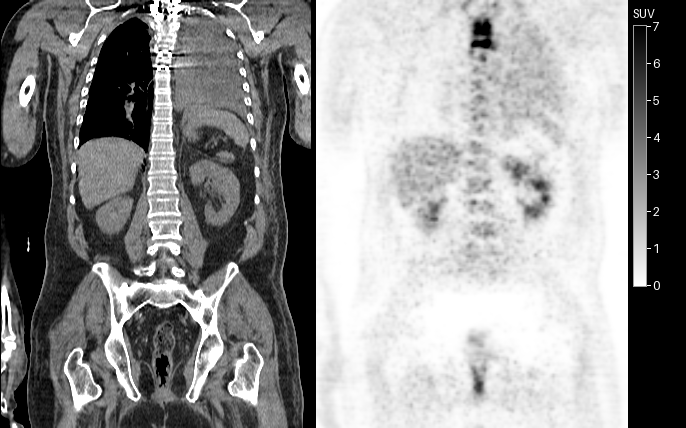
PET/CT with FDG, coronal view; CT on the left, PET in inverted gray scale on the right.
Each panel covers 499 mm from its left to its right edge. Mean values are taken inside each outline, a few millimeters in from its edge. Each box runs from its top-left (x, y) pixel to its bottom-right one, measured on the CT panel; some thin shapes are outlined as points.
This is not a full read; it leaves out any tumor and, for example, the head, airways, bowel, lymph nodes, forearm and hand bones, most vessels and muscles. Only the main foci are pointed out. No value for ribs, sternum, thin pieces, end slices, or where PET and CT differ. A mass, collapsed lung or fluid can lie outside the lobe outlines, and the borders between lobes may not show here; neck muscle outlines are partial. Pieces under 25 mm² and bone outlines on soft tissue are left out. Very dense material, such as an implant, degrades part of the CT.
The plane lies in the back part of the trunk.
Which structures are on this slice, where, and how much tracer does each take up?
On this slice:
- Left kidney: (190, 160) to (239, 224); SUVmean about 3.0
- Right kidney: (96, 195) to (132, 234); SUVmean about 2.5
- Liver: (77, 137) to (142, 207); SUVmean about 1.9
- Right lower lobe: (80, 66) to (151, 144) and (144, 84) to (151, 93); SUVmean about 0.4
- Right upper lobe: (96, 17) to (150, 72); SUVmean about 0.5
- Pancreas: (218, 152) to (231, 162); SUVmean about 1.6
- Spleen: (186, 109) to (248, 147); SUVmean about 1.6
- Stomach: (185, 131) to (198, 142)
- Aorta: (174, 56) to (193, 112); SUVmean about 1.7
- Portal and splenic vein: (214, 141) to (217, 145)
- Right gluteus maximus: (52, 327) to (61, 343)
- Left gluteus medius: (226, 274) to (271, 343); SUVmean about 0.4
- Right gluteus medius: (60, 272) to (103, 354); SUVmean about 0.4
- Left gluteus minimus: (218, 304) to (229, 339)
- Right gluteus minimus: (104, 317) to (107, 328)
- Left psoas: (180, 195) to (203, 267); SUVmean about 1.0
- Left iliacus: (204, 274) to (221, 292); SUVmean about 0.4
- Right psoas: (124, 193) to (145, 260); SUVmean about 0.7
- Right iliopsoas: (113, 272) to (118, 281)
- Left ilium, acetabulum and ischium: outline (230, 263) (235, 263) (238, 271) (232, 281) (228, 283) (228, 286) (225, 287) (216, 308) (216, 326) (223, 344) (223, 350) (207, 372) (198, 389) (195, 401) (190, 403) (186, 399) (186, 394) (193, 382) (196, 353) (202, 337) (202, 329) (194, 317) (203, 301) (203, 297) (211, 297) (222, 286); SUVmean about 0.2
- Right ilium, acetabulum and ischium: outline (94, 263) (104, 263) (106, 265) (106, 275) (113, 285) (120, 287) (122, 283) (125, 283) (121, 296) (123, 307) (128, 316) (120, 327) (120, 333) (125, 345) (132, 384) (139, 392) (137, 401) (133, 401) (128, 397) (126, 389) (119, 382) (114, 368) (105, 356) (104, 344) (112, 328) (110, 324) (110, 302) (103, 283) (91, 269); SUVmean about 0.2
- Sacrum: (122, 282) to (203, 316); SUVmean about 0.1
- Left femur: (229, 344) to (262, 404); SUVmean about 0.3
- Right femur: (64, 347) to (100, 410); SUVmean about 0.5
- Left humerus: (294, 64) to (308, 93); SUVmean about 0.5
- Right humerus: (19, 73) to (34, 106); SUVmean about 0.5
- Left scapula: outline (242, 0) (246, 1) (240, 10) (248, 19) (249, 25) (255, 32) (258, 30) (262, 32) (262, 38) (258, 44) (253, 38) (246, 19) (235, 8) (228, 7) (222, 3) (213, 5) (213, 2) (239, 4); SUVmean about 1.1
- Right scapula: outline (85, 0) (88, 0) (89, 2) (89, 5) (91, 8) (95, 8) (96, 9) (98, 9) (99, 8) (105, 8) (106, 6) (113, 6) (114, 4) (115, 4) (115, 7) (113, 7) (112, 8) (102, 8) (101, 10) (97, 10) (96, 12) (93, 12) (89, 20) (87, 21) (87, 23) (86, 24) (86, 27) (84, 28) (75, 46) (72, 46) (69, 40) (69, 36) (71, 32) (72, 32) (73, 34) (78, 34) (80, 30) (81, 30) (82, 28) (84, 27) (85, 25) (85, 23) (88, 18) (88, 15) (90, 14) (90, 8) (89, 6) (87, 5); SUVmean about 0.8
- Vertebrae (parts of 15 levels): (157, 23) to (174, 38) and (154, 38) to (174, 50) and (154, 49) to (170, 63) and (155, 62) to (169, 76) and (155, 77) to (169, 91) and (154, 92) to (170, 104) and (154, 107) to (171, 119) and (152, 122) to (171, 136) and (149, 139) to (174, 153) and (147, 158) to (174, 174) and (147, 176) to (177, 194) and (147, 197) to (179, 217) and (149, 220) to (181, 239) and (147, 242) to (179, 254) and (168, 257) to (173, 260) and (133, 265) to (153, 275) and (171, 267) to (183, 275) and (164, 278) to (172, 281); SUVmean about 2.1
- Right ribs: (122, 9) to (133, 16) and (97, 36) to (104, 44) and (91, 58) to (95, 67) and (86, 73) to (91, 82) and (82, 88) to (86, 97) and (80, 99) to (85, 108) and (77, 116) to (81, 125) and (74, 137) to (78, 149) and (71, 163) to (74, 172) and (69, 195) to (73, 204)
- Left ribs: (191, 8) to (213, 16) and (227, 30) to (234, 38) and (238, 53) to (242, 59) and (240, 68) to (245, 76) and (243, 84) to (248, 91) and (244, 98) to (250, 106) and (247, 115) to (252, 125) and (250, 139) to (254, 149) and (255, 167) to (258, 175) and (255, 195) to (258, 204)
Increased uptake in or close to the left kidney lies at (197, 163) to (204, 177), (210, 206) to (222, 215) and (216, 180) to (229, 189); brightest of these: peak SUV 5.9 in this picture. On PET there is increased uptake at (114, 218) to (120, 221) and (115, 205) to (120, 211), in or next to the right kidney (brightest of these: peak SUV 4.8 in this picture).
Increased uptake in the chest, near the midline, next to the spine covers (152, 13) to (182, 61) (peak over SUV 7, where the scale ends). A focus of increased uptake lies in the lower neck, left of the midline, at (175, 2) to (181, 7); peak SUV 3.9 in this picture. Focal uptake in the lower neck, right of the midline, at (145, 0) to (154, 8): peak SUV 3.2 in this picture.
Further areas of uptake in the abdomen or pelvis: (158, 377) to (165, 391); peak SUV 5.6 in this picture.